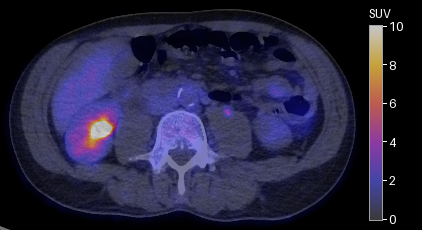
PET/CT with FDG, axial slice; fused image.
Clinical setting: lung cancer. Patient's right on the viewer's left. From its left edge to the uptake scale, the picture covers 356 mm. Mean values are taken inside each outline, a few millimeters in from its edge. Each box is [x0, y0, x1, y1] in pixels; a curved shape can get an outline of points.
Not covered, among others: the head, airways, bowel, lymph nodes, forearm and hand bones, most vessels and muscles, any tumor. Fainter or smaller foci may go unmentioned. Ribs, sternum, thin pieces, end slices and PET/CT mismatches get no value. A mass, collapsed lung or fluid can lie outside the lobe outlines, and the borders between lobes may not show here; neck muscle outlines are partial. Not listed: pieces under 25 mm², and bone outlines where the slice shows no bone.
Abdomen.
| Structure | Location | Uptake |
|---|---|---|
| gallbladder | [114, 47, 136, 77] | SUVmean 0.9 |
| left kidney | [254, 115, 291, 149] | - |
| right kidney | [66, 101, 114, 160] | - |
| liver | [51, 38, 127, 132] | SUVmean 1.9 |
| pancreas | [140, 79, 161, 94] | - |
| aorta | [177, 87, 198, 104] | SUVmean 1.7 |
| inferior vena cava | [152, 96, 174, 112] | SUVmean 1.7 |
| left deep back muscles | [188, 165, 255, 210] | SUVmean 0.7 |
| right deep back muscles | [109, 170, 176, 209] | SUVmean 0.7 |
| left psoas | [208, 107, 250, 156] | SUVmean 0.8 |
| right psoas | [115, 111, 152, 158] | SUVmean 0.7 |
| vertebra | outline 176,111 193,114 200,120 206,147 220,156 211,164 213,167 207,163 202,167 195,164 188,168 183,173 184,189 181,193 179,174 169,163 165,162 155,172 147,159 130,159 153,149 159,122 | SUVmean 2.1 |
Increased uptake in or close to the right kidney lies at [78, 113, 116, 151]; peak above SUV 10, the top of the scale.